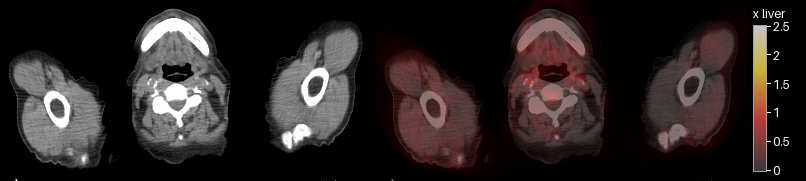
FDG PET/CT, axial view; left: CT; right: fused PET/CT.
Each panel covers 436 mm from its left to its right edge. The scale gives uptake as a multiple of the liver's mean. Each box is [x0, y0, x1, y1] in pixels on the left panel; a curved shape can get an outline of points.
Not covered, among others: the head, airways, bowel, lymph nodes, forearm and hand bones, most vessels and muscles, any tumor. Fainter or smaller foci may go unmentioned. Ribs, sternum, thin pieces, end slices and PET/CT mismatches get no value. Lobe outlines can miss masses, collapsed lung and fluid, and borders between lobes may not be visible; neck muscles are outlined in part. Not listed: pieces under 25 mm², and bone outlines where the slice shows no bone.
Level of the middle cervical spine.
Anatomy and uptake:
- Left clavicle: [285, 134, 291, 145]
- Left humerus: [302, 68, 327, 105]; mean uptake 0.1 times the liver's
- Right humerus: [45, 91, 68, 127]; mean uptake 0.2 times the liver's
- Left scapula: [293, 125, 309, 139]
- Cervical vertebrae (parts of three levels): [151, 84, 200, 98] and outline 194,95 200,99 181,115 180,129 176,118 169,111 161,113 154,111 153,103 156,97 178,112 and [178, 135, 183, 138]